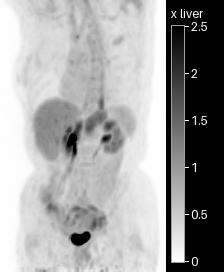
MIP of an FDG PET scan, left anterior oblique view, rotated 35°, shoulders to thighs, in inverted gray scale.
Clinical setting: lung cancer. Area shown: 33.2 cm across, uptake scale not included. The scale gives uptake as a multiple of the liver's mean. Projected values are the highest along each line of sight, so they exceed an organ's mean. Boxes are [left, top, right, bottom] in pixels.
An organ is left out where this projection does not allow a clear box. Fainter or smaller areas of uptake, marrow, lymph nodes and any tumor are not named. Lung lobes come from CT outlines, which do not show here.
Right lobe of the thyroid, [65, 0, 78, 20], around 0.7 on the scale as projected. Liver, [31, 97, 87, 162], around 1.0 on the scale as projected. The spleen is at [103, 102, 134, 140], around 0.7 on the scale as projected. Left kidney, [96, 119, 125, 155], peak above the display maximum of 2.5 x liver. Right kidney [57, 119, 84, 160]: peak above the display maximum of 2.5 x liver. The bladder is at [66, 231, 94, 247], peak above the display maximum of 2.5 x liver.